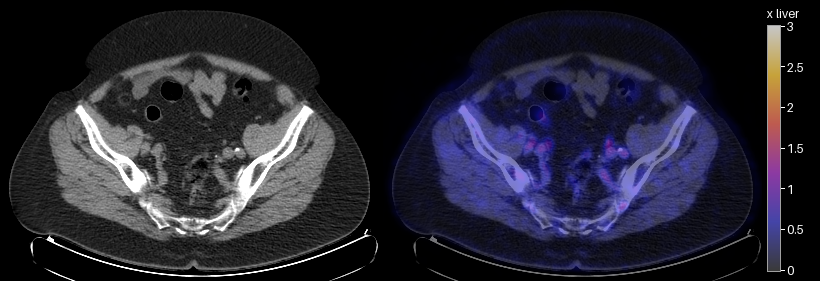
PET/CT with FDG, transverse slice; CT on the left, PET fused with CT on the right.
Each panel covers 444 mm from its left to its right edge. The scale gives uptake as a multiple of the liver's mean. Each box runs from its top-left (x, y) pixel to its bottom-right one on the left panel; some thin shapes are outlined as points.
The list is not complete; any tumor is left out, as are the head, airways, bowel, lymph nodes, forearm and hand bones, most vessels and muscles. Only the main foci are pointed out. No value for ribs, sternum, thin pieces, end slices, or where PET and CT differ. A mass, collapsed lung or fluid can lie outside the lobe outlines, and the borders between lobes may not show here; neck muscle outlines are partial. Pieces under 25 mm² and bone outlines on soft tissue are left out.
The slice passes through the pelvis.
| Structure | Location | Uptake |
|---|---|---|
| left iliac artery | (234, 148) to (244, 157) | - |
| right iliac artery | (142, 143) to (149, 152) | - |
| left iliac vein | (223, 148) to (233, 158) | - |
| right iliac vein | (151, 145) to (161, 156) | - |
| left gluteus maximus | outline (308, 184) (313, 189) (309, 201) (299, 211) (239, 235) (230, 233) (236, 222) (270, 199) | mean uptake 0.3 times the liver's |
| right gluteus maximus | outline (61, 177) (94, 185) (143, 213) (154, 226) (155, 232) (151, 235) (144, 234) (74, 204) (62, 192) | mean uptake 0.4 times the liver's |
| left gluteus medius | outline (322, 127) (330, 132) (331, 147) (317, 174) (306, 181) (262, 194) (263, 188) (277, 172) (299, 159) (312, 147) | mean uptake 0.4 times the liver's |
| right gluteus medius | outline (56, 126) (65, 130) (70, 143) (87, 160) (108, 171) (121, 182) (125, 187) (124, 191) (119, 193) (96, 181) (74, 178) (63, 173) (56, 162) (51, 143) (51, 132) | mean uptake 0.5 times the liver's |
| left gluteus minimus | outline (309, 118) (316, 121) (317, 128) (304, 152) (293, 161) (273, 170) (273, 165) (296, 146) (301, 129) | mean uptake 0.3 times the liver's |
| right gluteus minimus | outline (70, 118) (79, 122) (90, 146) (114, 167) (114, 171) (88, 157) (75, 143) (67, 127) | mean uptake 0.4 times the liver's |
| left iliopsoas | (242, 108) to (299, 156) | mean uptake 0.3 times the liver's |
| right iliopsoas | (92, 114) to (142, 157) | mean uptake 0.5 times the liver's |
| left ilium | outline (304, 106) (312, 112) (303, 123) (293, 148) (270, 166) (243, 208) (237, 211) (235, 202) (239, 196) (238, 187) (243, 170) (283, 140) | mean uptake 0.4 times the liver's |
| right ilium | outline (78, 106) (82, 107) (93, 122) (103, 141) (128, 158) (142, 174) (144, 183) (139, 192) (134, 192) (124, 181) (118, 168) (92, 147) (87, 130) (75, 111) | mean uptake 0.6 times the liver's |
| sacrum | outline (231, 202) (236, 211) (224, 229) (218, 230) (209, 223) (206, 225) (207, 231) (202, 234) (188, 228) (184, 233) (179, 232) (176, 229) (178, 222) (174, 219) (168, 220) (168, 225) (159, 227) (149, 214) (153, 207) (166, 217) (212, 220) (220, 216) | mean uptake 0.4 times the liver's |